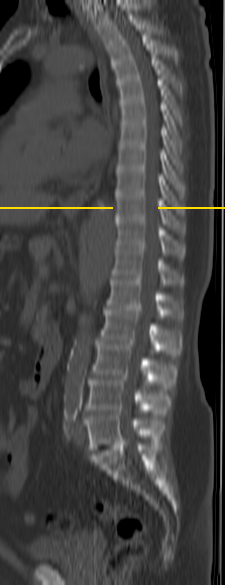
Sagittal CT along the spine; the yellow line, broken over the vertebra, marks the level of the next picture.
The line crosses the T10 vertebral body.
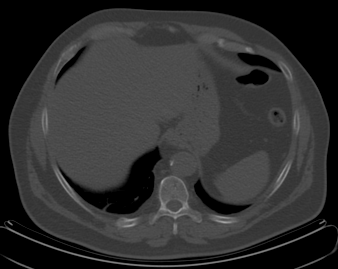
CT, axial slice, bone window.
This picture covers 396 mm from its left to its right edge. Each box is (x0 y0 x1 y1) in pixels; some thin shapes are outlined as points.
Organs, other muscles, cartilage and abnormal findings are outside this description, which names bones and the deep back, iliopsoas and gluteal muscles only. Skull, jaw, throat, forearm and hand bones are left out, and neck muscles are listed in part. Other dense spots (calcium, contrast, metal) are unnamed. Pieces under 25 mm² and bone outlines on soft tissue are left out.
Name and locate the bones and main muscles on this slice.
Labeled structures:
Part of T9: (173 223 176 233)
T10 vertebra: (149 176 201 224)
Left 7th rib: (279 63 292 81)
Left 8th rib: (293 112 298 134)
Left 9th rib: (268 162 290 197)
Left 10th rib: (209 215 237 223)
Right 7th rib: (54 57 67 75)
Right 8th rib: (42 109 47 135)
Right 9th rib: outline 55,170 59,172 79,201 91,213 75,201 66,191 58,179
Right 10th rib: (119 218 139 227)
Left deep back muscles: (179 219 220 238)
Right deep back muscles: (127 219 171 239)